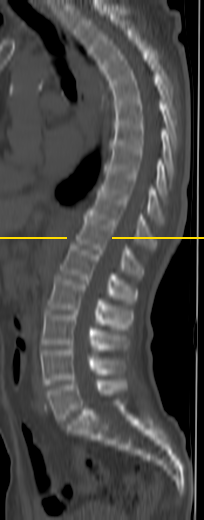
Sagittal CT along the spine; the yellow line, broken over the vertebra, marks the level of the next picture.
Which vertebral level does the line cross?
The line crosses the T12 vertebral body.
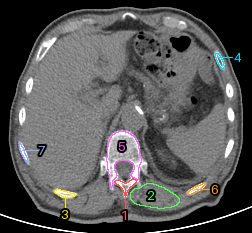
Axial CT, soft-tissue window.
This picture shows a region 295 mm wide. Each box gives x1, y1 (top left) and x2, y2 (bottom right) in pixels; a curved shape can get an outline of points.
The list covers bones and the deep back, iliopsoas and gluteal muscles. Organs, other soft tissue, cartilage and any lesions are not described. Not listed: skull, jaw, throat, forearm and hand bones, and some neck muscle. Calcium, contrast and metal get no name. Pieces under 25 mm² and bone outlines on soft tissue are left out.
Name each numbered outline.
1: T11 vertebra
2: left deep back muscles
3: right 11th rib
4: left 7th rib
5: T12 vertebra
6: left 11th rib
7: right 10th rib
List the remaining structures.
Left 8th rib: x1=226 y1=85 x2=232 y2=97
Left 9th rib: x1=228 y1=108 x2=233 y2=121
Left 10th rib: x1=225 y1=140 x2=233 y2=156
Left 12th rib: x1=141 y1=163 x2=146 y2=172
Right 7th rib: x1=37 y1=43 x2=49 y2=60
Right 8th rib: x1=26 y1=79 x2=31 y2=93
Right 9th rib: x1=19 y1=108 x2=24 y2=123
Right 12th rib: x1=101 y1=163 x2=104 y2=173
Right deep back muscles: x1=73 y1=183 x2=120 y2=210